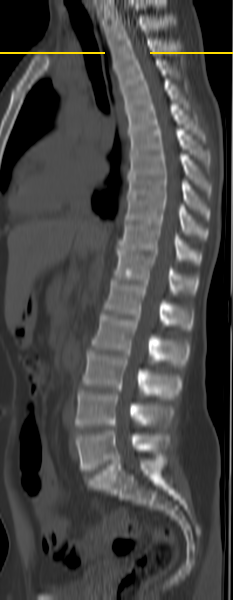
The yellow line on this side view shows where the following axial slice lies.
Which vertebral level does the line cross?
The slice is at T3.
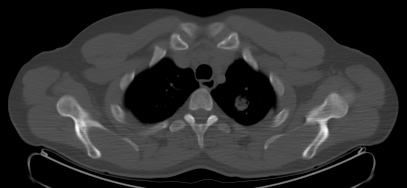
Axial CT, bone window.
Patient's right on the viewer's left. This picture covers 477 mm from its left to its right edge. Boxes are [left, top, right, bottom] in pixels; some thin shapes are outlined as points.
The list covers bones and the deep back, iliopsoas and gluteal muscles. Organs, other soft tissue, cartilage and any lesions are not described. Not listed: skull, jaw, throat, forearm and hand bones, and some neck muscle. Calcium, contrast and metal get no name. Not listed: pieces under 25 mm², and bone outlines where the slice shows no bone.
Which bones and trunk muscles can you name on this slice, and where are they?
Anatomy:
- T3 vertebra: [189, 88, 212, 110] and outline 215,117 217,119 206,128 202,135 201,146 196,133 185,118 194,120 197,124 204,124
- Part of T4: [169, 121, 184, 131] and [219, 124, 228, 131] and [185, 114, 193, 119] and [208, 115, 214, 119]
- Left 1st rib: [242, 50, 256, 68]
- Left 2nd rib: [270, 74, 283, 95]
- Left 3rd rib: [273, 109, 287, 126]
- Right 1st rib: [150, 48, 164, 65]
- Right 2nd rib: [120, 72, 133, 89]
- Right 3rd rib: [111, 105, 123, 122]
- Right 4th rib: [151, 123, 166, 131]
- Sternum: [179, 23, 196, 37] and [209, 23, 225, 36]
- Left clavicle: [217, 31, 241, 50]
- Right clavicle: [168, 32, 187, 50]
- Left humerus: [337, 91, 353, 109]
- Left scapula: outline 333,92 345,103 347,111 342,117 331,118 326,123 328,138 312,156 303,155 303,151 317,133 316,127 309,124 266,145 273,136 305,121 307,111
- Right scapula: outline 67,94 75,97 100,124 127,136 138,150 120,136 94,127 88,131 88,137 100,155 90,156 76,136 74,121 70,117 62,116 57,110 59,99
- Left deep back muscles: [205, 127, 233, 150]
- Right deep back muscles: [167, 127, 195, 151]